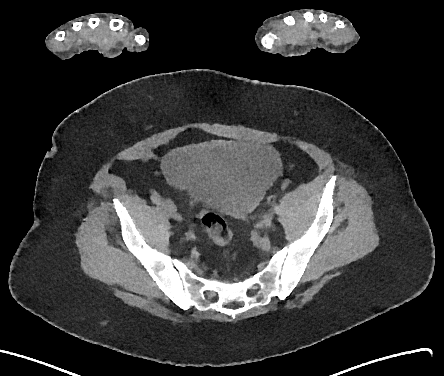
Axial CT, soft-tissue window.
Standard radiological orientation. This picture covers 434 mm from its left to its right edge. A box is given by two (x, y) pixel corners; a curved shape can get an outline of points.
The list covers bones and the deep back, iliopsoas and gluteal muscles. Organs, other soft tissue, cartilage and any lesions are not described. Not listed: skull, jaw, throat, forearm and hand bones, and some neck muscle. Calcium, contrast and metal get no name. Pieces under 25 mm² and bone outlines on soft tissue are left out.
Pelvic level.
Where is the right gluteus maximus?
Outline (116, 291) (172, 309) (179, 312) (183, 319) (169, 321) (151, 311) (127, 304) (113, 294).
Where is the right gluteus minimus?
Outline (104, 206) (108, 206) (114, 214) (120, 236) (132, 257) (121, 253) (107, 236) (98, 216).
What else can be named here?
Sacrum: outline (281, 251) (284, 258) (278, 276) (278, 292) (267, 304) (248, 308) (235, 318) (217, 310) (198, 310) (188, 304) (176, 262) (181, 263) (191, 276) (206, 283) (200, 292) (208, 303) (212, 303) (218, 299) (218, 294) (211, 289) (210, 283) (227, 286) (249, 282) (246, 293) (255, 297) (262, 289) (257, 276)
Right gluteus medius: (78, 217)-(159, 294)
Left gluteus maximus: outline (327, 277) (333, 279) (310, 297) (308, 301) (299, 305) (294, 304) (300, 295)
Right deep back muscles: (206, 311)-(226, 319)
Left gluteus medius: outline (357, 189) (368, 200) (373, 244) (309, 281) (304, 275) (310, 261) (321, 246) (347, 224) (350, 200)
Left ilium: outline (331, 177) (335, 177) (335, 183) (330, 197) (332, 219) (329, 229) (313, 250) (295, 287) (281, 299) (277, 294) (281, 290) (279, 280) (287, 256) (285, 251) (310, 226)
Left iliopsoas: (277, 171)-(329, 239)
Right ilium: outline (115, 200) (126, 208) (138, 232) (150, 246) (169, 257) (183, 285) (186, 308) (179, 307) (162, 292) (145, 266) (128, 249)
Left gluteus minimus: (329, 181)-(354, 233)
Right iliopsoas: (118, 189)-(169, 250)